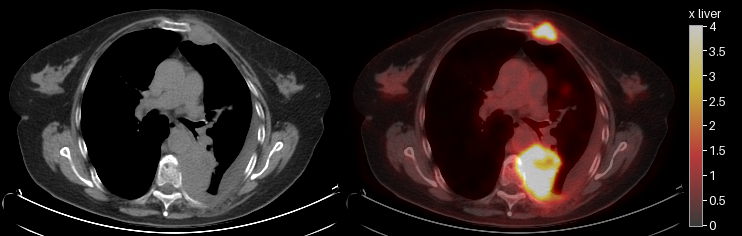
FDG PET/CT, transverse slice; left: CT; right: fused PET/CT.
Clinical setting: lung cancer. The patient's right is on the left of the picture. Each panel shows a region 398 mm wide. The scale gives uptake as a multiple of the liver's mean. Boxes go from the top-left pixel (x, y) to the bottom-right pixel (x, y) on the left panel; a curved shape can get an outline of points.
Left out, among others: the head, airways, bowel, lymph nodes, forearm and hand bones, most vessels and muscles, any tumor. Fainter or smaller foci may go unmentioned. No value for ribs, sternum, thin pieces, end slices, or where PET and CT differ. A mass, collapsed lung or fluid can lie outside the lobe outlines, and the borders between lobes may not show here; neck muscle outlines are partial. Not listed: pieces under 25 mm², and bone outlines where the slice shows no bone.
Chest.
Left lower lobe, (207, 126) to (248, 193), mean uptake 0.3 times the liver's. Right lower lobe (82, 112) to (168, 198): mean uptake 0.2 times the liver's. The right middle lobe is at (84, 94) to (132, 114). Left upper lobe (179, 41) to (251, 129): mean uptake 0.3 times the liver's. The right upper lobe is at (82, 30) to (179, 112), mean uptake 0.2 times the liver's. The aorta is at (156, 60) to (183, 88) and (167, 130) to (191, 152), mean uptake 0.8 times the liver's. Pulmonary artery, (146, 73) to (201, 114), mean uptake 0.8 times the liver's. Left deep back muscles at (172, 200) to (190, 213). The right deep back muscles are at (146, 198) to (161, 210). The left scapula is at (250, 142) to (282, 178). The right scapula is at (60, 147) to (93, 186). The sternum is at (162, 21) to (187, 31). The vertebra is at (157, 157) to (180, 186) and (154, 191) to (180, 207). Right ribs at (82, 69) to (91, 91) and (79, 140) to (87, 158) and (91, 169) to (102, 190) and (128, 188) to (153, 204). The left ribs are at (247, 81) to (257, 95) and (256, 105) to (263, 117) and (258, 128) to (263, 143) and (245, 156) to (255, 177) and (183, 190) to (201, 205).
Increased uptake in the chest, left of the midline, next to the left lower lobe and the spine covers (171, 141) to (221, 204) (peak above 4 times the liver's mean, the top of the scale). A focus of increased uptake lies in the chest, left of the midline, next to the left upper lobe, at (186, 21) to (214, 42); peak above 4 times the liver's mean, the top of the scale.